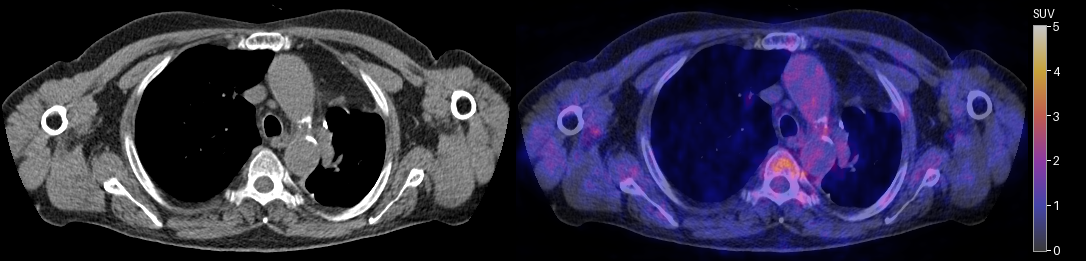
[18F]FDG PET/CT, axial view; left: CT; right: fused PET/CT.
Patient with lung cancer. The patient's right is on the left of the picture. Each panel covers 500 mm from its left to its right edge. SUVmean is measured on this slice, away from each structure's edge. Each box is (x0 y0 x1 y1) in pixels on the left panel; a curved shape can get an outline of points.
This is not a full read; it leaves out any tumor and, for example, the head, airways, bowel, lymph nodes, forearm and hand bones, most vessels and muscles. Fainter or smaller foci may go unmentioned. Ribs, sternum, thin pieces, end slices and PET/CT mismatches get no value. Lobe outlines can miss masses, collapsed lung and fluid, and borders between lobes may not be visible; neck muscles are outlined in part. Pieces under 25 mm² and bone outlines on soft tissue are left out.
Chest.
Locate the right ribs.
At (138 58 168 93) and outline 127,137 136,152 140,167 165,205 144,188 135,174 127,154.
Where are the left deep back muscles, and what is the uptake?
At (269 203 300 225); SUVmean 0.8.
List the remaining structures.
Aorta: (268 55 313 122) and (284 135 317 174); SUVmean 1.5
Right upper lobe: (135 46 271 200); SUVmean 0.5
Left upper lobe: (306 107 384 205); SUVmean 0.6
Right deep back muscles: (223 200 257 225); SUVmean 0.8
Left humerus: (451 90 475 118); SUVmean 0.8
Left ribs: (363 74 387 114) and outline 389,163 384,187 364,211 345,219 329,219 324,216 336,217 359,204 and (284 174 291 185) and (295 194 303 203)
Sternum: (245 32 284 49)
Vertebra: (231 151 294 207); SUVmean 2.4
Right humerus: (41 105 67 134); SUVmean 0.8
Right scapula: outline 111,178 115,178 160,224 157,225 139,205 126,195 109,192 104,183; SUVmean 1.2
Left scapula: outline 414,168 422,170 423,176 420,182 406,187 374,222 370,222 370,218 377,216 398,195; SUVmean 1.4